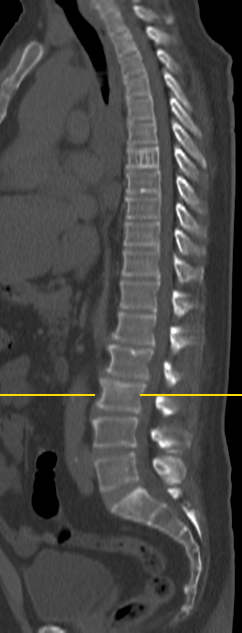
The yellow line on this side view shows where the following axial slice lies.
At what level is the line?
The slice is at L3.
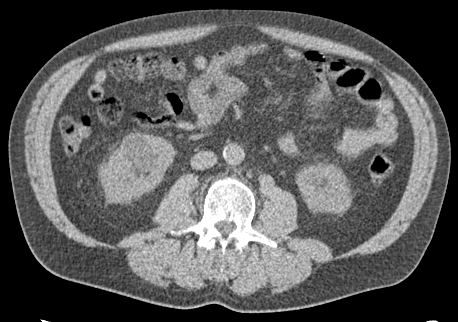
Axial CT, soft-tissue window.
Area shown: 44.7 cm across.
Body composition at L3:
Subcutaneous fat: 219 cm²
Visceral fat: 348 cm², mean density -95 HU
Skeletal muscle: 226 cm², mean density 32 HU